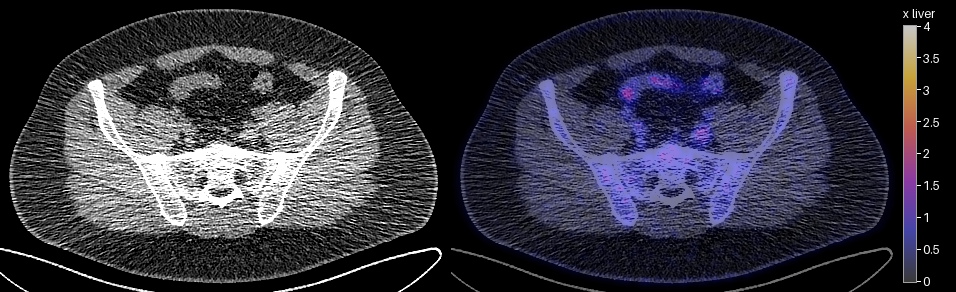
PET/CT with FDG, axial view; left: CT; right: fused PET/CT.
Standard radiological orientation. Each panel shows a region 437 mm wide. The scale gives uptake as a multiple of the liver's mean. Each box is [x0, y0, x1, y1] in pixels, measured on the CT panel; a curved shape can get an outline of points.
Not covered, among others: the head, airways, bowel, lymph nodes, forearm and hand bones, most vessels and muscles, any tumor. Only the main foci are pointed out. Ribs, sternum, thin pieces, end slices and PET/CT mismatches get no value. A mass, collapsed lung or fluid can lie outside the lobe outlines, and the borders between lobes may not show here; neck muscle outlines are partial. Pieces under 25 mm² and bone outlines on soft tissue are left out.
Pelvic level.
[{"structure": "left iliac artery", "location": "[252, 107, 259, 116]"}, {"structure": "right iliac artery", "location": "[171, 107, 179, 117]"}, {"structure": "left iliac vein", "location": "[243, 123, 259, 140]"}, {"structure": "right iliac vein", "location": "[178, 120, 190, 133]"}, {"structure": "left deep back muscles", "location": "[226, 201, 254, 233]", "uptake": "mean uptake 0.2 times the liver's"}, {"structure": "right deep back muscles", "location": "[189, 203, 217, 234]", "uptake": "mean uptake 0.3 times the liver's"}, {"structure": "left gluteus maximus", "location": "[283, 180, 370, 225]", "uptake": "mean uptake 0.2 times the liver's"}, {"structure": "right gluteus maximus", "location": "[68, 175, 160, 231]", "uptake": "mean uptake 0.2 times the liver's"}, {"structure": "left gluteus medius", "location": "[294, 95, 374, 194]", "uptake": "mean uptake 0.3 times the liver's"}, {"structure": "right gluteus medius", "location": "outline 68,107 74,107 88,136 101,149 144,181 147,197 140,199 116,186 84,176 68,162 63,148 64,112", "uptake": "mean uptake 0.2 times the liver's"}, {"structure": "right gluteus minimus", "location": "outline 84,97 90,100 94,119 103,136 122,156 112,153 89,136 81,113 81,100", "uptake": "mean uptake 0.2 times the liver's"}, {"structure": "left iliopsoas", "location": "[257, 81, 330, 148]", "uptake": "mean uptake 0.3 times the liver's"}, {"structure": "right iliopsoas", "location": "[108, 95, 176, 151]", "uptake": "mean uptake 0.3 times the liver's"}, {"structure": "left ilium", "location": "outline 332,70 341,70 347,77 341,114 291,181 279,213 261,225 258,222 258,203 277,165 277,152 294,152 315,136 331,103 328,75", "uptake": "mean uptake 0.7 times the liver's"}, {"structure": "right ilium", "location": "outline 94,80 102,83 103,102 117,131 140,152 160,154 160,166 184,204 187,216 182,225 169,222 161,214 158,201 137,163 104,136 88,86", "uptake": "mean uptake 0.7 times the liver's"}, {"structure": "sacrum", "location": "[160, 144, 277, 206]", "uptake": "mean uptake 0.8 times the liver's"}]